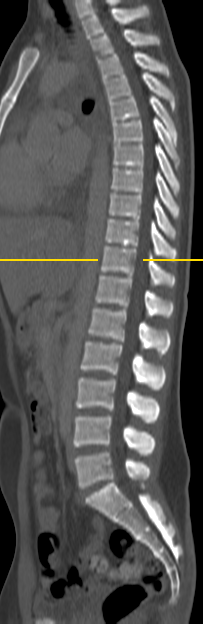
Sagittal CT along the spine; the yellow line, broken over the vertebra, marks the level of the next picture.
The line runs through the body of T11.
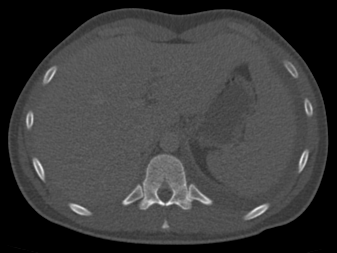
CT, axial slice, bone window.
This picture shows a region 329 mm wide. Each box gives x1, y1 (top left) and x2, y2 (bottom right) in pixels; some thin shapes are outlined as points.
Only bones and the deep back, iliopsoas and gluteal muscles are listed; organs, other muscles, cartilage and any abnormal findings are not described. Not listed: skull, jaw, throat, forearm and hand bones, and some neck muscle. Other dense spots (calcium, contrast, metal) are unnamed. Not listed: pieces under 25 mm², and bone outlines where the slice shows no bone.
Anatomy:
T11: x1=138 y1=155 x2=191 y2=209
Left rib 7: x1=283 y1=61 x2=297 y2=77
Left rib 8: x1=305 y1=98 x2=311 y2=115
Left rib 9: x1=298 y1=149 x2=308 y2=171
Left rib 10: x1=245 y1=204 x2=268 y2=218
Left rib 11: x1=188 y1=184 x2=213 y2=205
Right rib 7: x1=43 y1=66 x2=56 y2=83
Right rib 8: x1=26 y1=110 x2=33 y2=128
Right rib 9: x1=32 y1=158 x2=43 y2=180
Right rib 10: x1=68 y1=203 x2=90 y2=214
Right rib 11: x1=121 y1=185 x2=142 y2=205
Left paraspinal muscles: x1=171 y1=207 x2=231 y2=231
Right paraspinal muscles: x1=106 y1=207 x2=160 y2=229